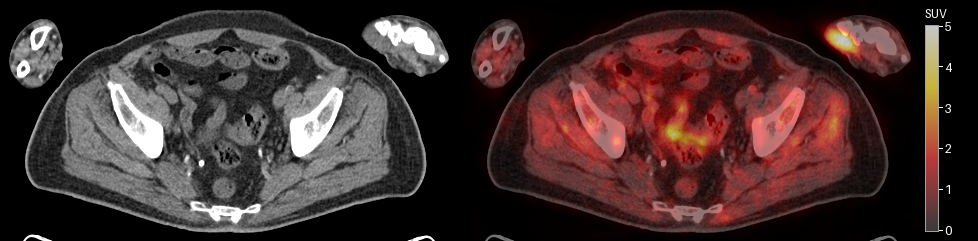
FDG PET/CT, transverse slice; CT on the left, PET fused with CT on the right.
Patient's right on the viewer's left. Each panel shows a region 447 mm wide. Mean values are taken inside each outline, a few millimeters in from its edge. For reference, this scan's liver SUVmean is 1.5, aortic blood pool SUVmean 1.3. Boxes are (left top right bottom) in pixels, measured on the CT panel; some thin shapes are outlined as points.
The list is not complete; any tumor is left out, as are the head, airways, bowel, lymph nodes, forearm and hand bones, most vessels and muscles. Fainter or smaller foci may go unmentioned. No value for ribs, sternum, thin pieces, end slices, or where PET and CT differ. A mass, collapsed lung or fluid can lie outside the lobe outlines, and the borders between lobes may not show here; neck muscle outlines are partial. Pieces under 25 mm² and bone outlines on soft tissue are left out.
Pelvic level.
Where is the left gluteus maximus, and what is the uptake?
Outline 379,156 383,158 386,169 375,180 319,198 287,214 268,212 271,204 300,184; mean SUV 0.9.
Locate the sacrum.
Outline 193,201 207,207 224,206 244,210 258,204 259,208 258,211 242,212 234,222 230,215 220,214 218,218 214,218 203,209 194,209 191,206.
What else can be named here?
Right external iliac vein: (164 89 176 103)
Bladder: (200 135 207 140)
Right gluteus minimus: outline 94,84 106,90 116,125 132,139 139,154 114,145 97,125 91,111 91,87; mean SUV 1.4
Right iliac bone: (108 82 163 157); mean SUV 1.4
Left gluteus minimus: outline 354,89 366,92 355,121 335,145 321,151 319,147 341,117 345,98; mean SUV 1.2
Right gluteus medius: (70 89 116 161) and (133 166 146 174); mean SUV 1.2
Left iliac bone: (290 87 343 155); mean SUV 1.5
Left external iliac artery: (285 84 293 92)
Left gluteus medius: outline 370,92 380,96 383,102 380,155 326,171 311,172 314,161 343,144 359,128 367,111 367,93; mean SUV 1.6
Right iliopsoas muscle: (111 70 167 121); mean SUV 1.1
Right gluteus maximus: outline 67,149 97,166 163,187 183,201 190,214 171,214 71,174 63,163 63,152; mean SUV 0.7
Left iliopsoas muscle: (284 70 343 115); mean SUV 0.9
Right external iliac artery: (156 84 166 92)
Left external iliac vein: (273 89 286 108)
A focus of increased uptake lies in or next to an elbow, forearm or hand, at (371 34 388 47); peak above the display maximum of SUV 5.